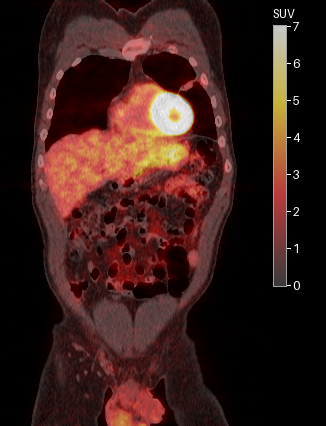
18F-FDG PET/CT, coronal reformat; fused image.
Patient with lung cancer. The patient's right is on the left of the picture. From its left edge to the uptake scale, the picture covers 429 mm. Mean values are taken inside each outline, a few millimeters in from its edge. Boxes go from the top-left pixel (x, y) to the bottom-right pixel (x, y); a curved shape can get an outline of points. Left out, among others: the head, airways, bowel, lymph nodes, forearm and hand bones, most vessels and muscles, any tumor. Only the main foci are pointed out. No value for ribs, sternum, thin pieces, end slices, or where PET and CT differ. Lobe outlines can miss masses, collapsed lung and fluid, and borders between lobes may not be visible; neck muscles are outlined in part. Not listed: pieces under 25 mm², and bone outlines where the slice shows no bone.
The plane lies in the front part of the trunk.
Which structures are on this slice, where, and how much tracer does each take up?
On this slice:
Gallbladder: (76, 199) to (81, 204)
Liver: (44, 129) to (175, 217); mean SUV 3.1
Lower lobe of the left lung: (203, 133) to (215, 136)
Middle lobe of the right lung: (46, 90) to (117, 144); mean SUV 0.7
Upper lobe of the left lung: (143, 53) to (214, 132); mean SUV 0.6
Upper lobe of the right lung: (56, 56) to (128, 93); mean SUV 0.5
Stomach with its contents: outline (175, 143) (182, 143) (188, 150) (187, 160) (177, 170) (162, 170) (153, 179) (148, 179) (130, 190) (115, 189) (114, 184) (119, 178) (124, 178) (142, 169) (166, 148); mean SUV 3.4
Heart muscle: (154, 96) to (193, 134); above the display maximum of SUV 7
Left ventricle: (164, 101) to (188, 130); above the display maximum of SUV 7
Right ventricle: (117, 84) to (170, 134); mean SUV 3.1
Portal or splenic vein: (101, 163) to (109, 168)
Sternum: (122, 39) to (148, 59)
Right ribs: (72, 58) to (80, 67) and (57, 71) to (62, 80) and (51, 88) to (55, 98) and (47, 109) to (52, 119) and (40, 129) to (46, 140) and (37, 156) to (42, 166)
Left ribs: (169, 47) to (175, 53) and (189, 58) to (195, 65) and (201, 75) to (207, 83) and (211, 98) to (215, 106) and (215, 116) to (219, 127) and (218, 135) to (224, 145) and (225, 160) to (230, 172)